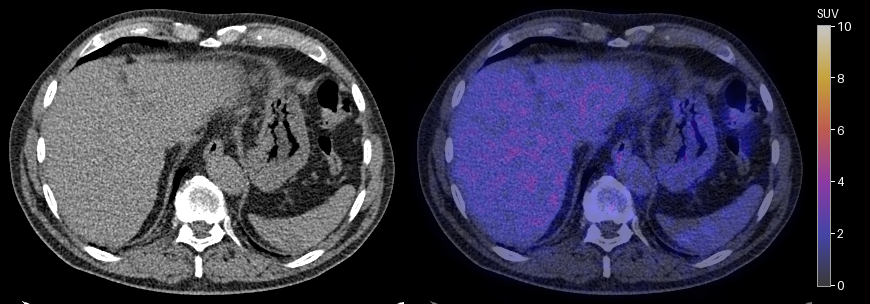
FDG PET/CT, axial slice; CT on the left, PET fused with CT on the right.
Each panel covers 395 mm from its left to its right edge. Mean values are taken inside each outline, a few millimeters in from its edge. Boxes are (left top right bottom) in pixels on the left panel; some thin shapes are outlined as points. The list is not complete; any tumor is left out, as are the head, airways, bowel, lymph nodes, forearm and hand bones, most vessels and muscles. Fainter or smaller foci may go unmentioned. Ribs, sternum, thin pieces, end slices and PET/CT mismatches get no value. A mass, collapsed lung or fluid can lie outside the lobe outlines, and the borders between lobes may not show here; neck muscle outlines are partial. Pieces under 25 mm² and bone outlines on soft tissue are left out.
Level of the lung bases and upper abdomen.
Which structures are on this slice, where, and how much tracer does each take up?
[{"structure": "liver", "location": "(43 58 241 245)", "uptake": "SUVmean 2.1"}, {"structure": "right lower lobe", "location": "(176 170 183 178)"}, {"structure": "right middle lobe", "location": "(79 38 136 61) and (140 38 155 41)"}, {"structure": "spleen", "location": "(248 186 355 252)", "uptake": "SUVmean 1.5, below the liver"}, {"structure": "stomach", "location": "(243 72 309 191)", "uptake": "SUVmean 1.7, below the liver"}, {"structure": "aorta", "location": "(207 153 246 194)", "uptake": "SUVmean 1.6, below the liver"}, {"structure": "inferior vena cava", "location": "(173 133 196 143)"}, {"structure": "left deep back muscles", "location": "(205 246 264 278)", "uptake": "SUVmean 0.6"}, {"structure": "right deep back muscles", "location": "(128 246 192 277)", "uptake": "SUVmean 0.6"}, {"structure": "vertebrae (parts of three levels)", "location": "(191 179 218 195) and (176 195 219 223) and (217 209 222 218) and (210 223 221 234) and (180 224 190 232) and (177 233 222 251) and (195 256 201 275)"}, {"structure": "right ribs", "location": "(82 36 102 54) and (45 81 56 105) and (37 138 44 161) and (43 184 58 217) and (83 246 116 260)"}, {"structure": "left ribs", "location": "(313 49 324 61) and (353 84 364 109) and (365 139 370 163) and (351 190 364 218) and (224 218 232 235) and (288 250 323 266)"}]